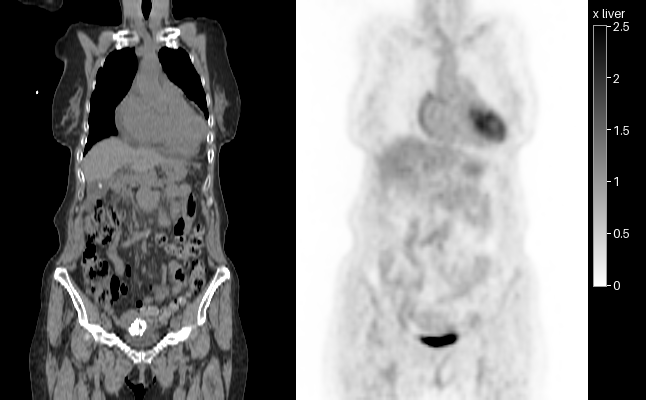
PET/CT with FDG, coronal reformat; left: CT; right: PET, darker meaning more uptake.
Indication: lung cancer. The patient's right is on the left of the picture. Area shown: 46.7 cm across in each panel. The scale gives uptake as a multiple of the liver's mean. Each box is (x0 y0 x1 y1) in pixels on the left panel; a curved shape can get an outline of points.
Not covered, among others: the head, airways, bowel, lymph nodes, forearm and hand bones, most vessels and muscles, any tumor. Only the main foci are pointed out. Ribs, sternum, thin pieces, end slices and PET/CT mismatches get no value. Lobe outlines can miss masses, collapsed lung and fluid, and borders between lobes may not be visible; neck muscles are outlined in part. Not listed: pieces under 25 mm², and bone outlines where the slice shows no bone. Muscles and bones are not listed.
The plane lies in the front part of the trunk.
Outlined structures:
Urinary bladder: (125 334 159 346); peak over 2.5 x liver, where the scale ends
Gallbladder: (88 181 105 205); mean uptake 0.5 times the liver's
Liver: (83 137 173 183); here 1.0 times the whole liver's mean
Right lower lobe: outline 105,128 116,128 117,133 113,133 112,136 101,136 100,140 92,143 85,152 88,137 91,134 99,134
Right middle lobe: (89 91 125 136); mean uptake 0.2 times the liver's
Left upper lobe: (159 47 207 118); mean uptake 0.2 times the liver's
Right upper lobe: (92 47 137 96); mean uptake 0.2 times the liver's
Pancreas: (117 172 158 190); mean uptake 0.7 times the liver's
Stomach: (162 162 186 180); mean uptake 1.0 times the liver's
Left thyroid lobe: (149 3 155 21)
Right thyroid lobe: (136 3 142 21)
Myocardium: (172 109 206 140); peak uptake 2.2 times the liver's mean
Right atrium: (117 91 153 143); mean uptake 0.9 times the liver's
Right ventricle: (149 94 197 149); mean uptake 0.8 times the liver's
Aorta: (136 56 163 108); mean uptake 0.8 times the liver's
Left common iliac artery: (142 241 145 252)
Left external iliac or femoral artery: (177 316 180 321)
Right common iliac artery: (123 234 143 246)
Right external iliac or femoral artery: (101 312 105 321)
Left external iliac or femoral vein: (171 319 178 330)
Right external iliac or femoral vein: (103 319 110 330)
Pulmonary artery: (162 81 179 96); mean uptake 0.7 times the liver's